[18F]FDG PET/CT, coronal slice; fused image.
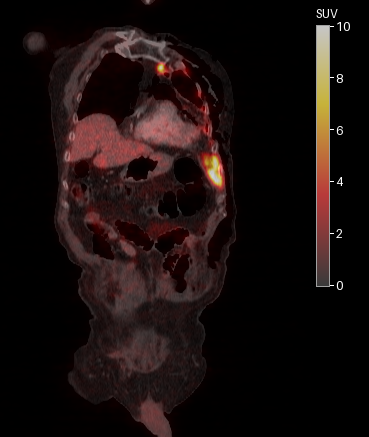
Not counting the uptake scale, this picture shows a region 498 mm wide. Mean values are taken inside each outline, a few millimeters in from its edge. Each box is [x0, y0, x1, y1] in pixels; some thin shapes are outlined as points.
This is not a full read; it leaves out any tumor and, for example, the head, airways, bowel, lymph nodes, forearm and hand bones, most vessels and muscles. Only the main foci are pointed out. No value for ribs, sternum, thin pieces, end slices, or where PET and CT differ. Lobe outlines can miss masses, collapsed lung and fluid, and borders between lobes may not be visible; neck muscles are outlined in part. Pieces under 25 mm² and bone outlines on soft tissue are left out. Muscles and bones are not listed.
The plane lies in the front part of the trunk.
Liver [70, 114, 152, 168]: SUVmean about 1.9. The right middle lobe is at [78, 96, 132, 123], SUVmean about 0.3, well below the liver. The left upper lobe is at [171, 71, 201, 106], SUVmean about 0.6, well below the liver. The right upper lobe is at [82, 54, 141, 97], SUVmean about 0.4, well below the liver. Stomach, [119, 154, 172, 183], SUVmean about 0.7, well below the liver. The myocardium is at [183, 122, 198, 140]. The right ventricle is at [134, 101, 190, 147], SUVmean about 1.4, below the liver.
There is a focus of increased uptake in the lower chest or upper abdomen, left of the midline (peak over SUV 10, where the scale ends), at [203, 154, 222, 187]. Focal uptake in the chest, left of the midline, next to the sternum, at [156, 64, 167, 74]: peak SUV 9.4 in this picture.